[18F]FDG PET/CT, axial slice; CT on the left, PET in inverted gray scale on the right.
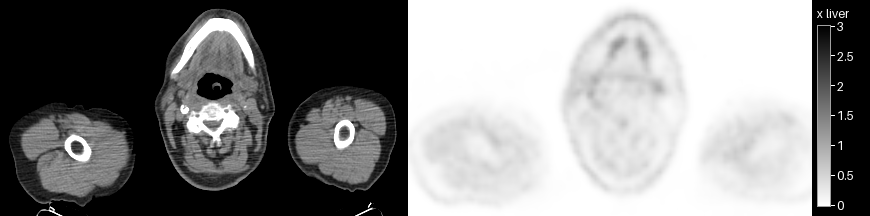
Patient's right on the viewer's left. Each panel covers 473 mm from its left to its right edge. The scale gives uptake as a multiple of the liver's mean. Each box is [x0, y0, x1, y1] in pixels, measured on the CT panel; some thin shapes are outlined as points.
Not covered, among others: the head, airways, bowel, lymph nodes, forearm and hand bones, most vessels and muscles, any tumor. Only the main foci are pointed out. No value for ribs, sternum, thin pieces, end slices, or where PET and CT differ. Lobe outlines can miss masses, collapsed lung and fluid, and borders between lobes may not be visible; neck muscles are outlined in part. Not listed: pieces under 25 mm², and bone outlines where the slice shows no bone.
Level of the middle cervical spine.
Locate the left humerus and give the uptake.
At [334, 119, 354, 148]; mean uptake 0.5 times the liver's.
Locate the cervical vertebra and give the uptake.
At [188, 104, 237, 143]; mean uptake 0.3 times the liver's.
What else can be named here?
Right humerus: [65, 135, 90, 161]; mean uptake 0.2 times the liver's